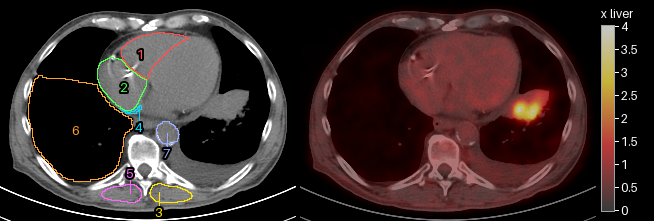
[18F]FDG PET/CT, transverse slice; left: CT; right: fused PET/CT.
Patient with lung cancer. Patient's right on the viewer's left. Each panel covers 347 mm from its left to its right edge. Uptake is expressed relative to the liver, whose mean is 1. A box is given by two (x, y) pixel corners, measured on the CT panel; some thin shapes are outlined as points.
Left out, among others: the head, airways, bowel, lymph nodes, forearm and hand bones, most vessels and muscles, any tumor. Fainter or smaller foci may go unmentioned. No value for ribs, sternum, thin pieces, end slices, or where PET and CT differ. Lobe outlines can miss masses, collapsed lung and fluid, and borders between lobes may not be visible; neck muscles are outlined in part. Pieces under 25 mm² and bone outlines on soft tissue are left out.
Thoracic level.
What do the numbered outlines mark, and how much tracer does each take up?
1: right ventricle, mean uptake 0.7 times the liver's
2: right atrium, mean uptake 0.7 times the liver's
3: left deep back muscles, mean uptake 0.4 times the liver's
4: inferior vena cava
5: right deep back muscles, mean uptake 0.5 times the liver's
6: right lower lobe, mean uptake 0.3 times the liver's
7: aorta, mean uptake 0.7 times the liver's
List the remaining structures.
Left lower lobe: (180, 88)-(269, 164); mean uptake 0.4 times the liver's
Right middle lobe: (38, 28)-(114, 83); mean uptake 0.2 times the liver's
Left upper lobe: (213, 27)-(266, 97); mean uptake 0.2 times the liver's
Myocardium: outline (195, 37) (208, 39) (215, 46) (220, 60) (219, 71) (209, 96) (198, 105) (182, 108) (179, 105) (197, 96) (209, 79) (212, 58) (206, 46) (195, 43) (186, 47) (157, 75) (153, 86) (149, 76) (153, 67) (172, 48); mean uptake 0.7 times the liver's
Left atrium: (146, 89)-(177, 113); mean uptake 0.6 times the liver's
Left ventricle: (154, 44)-(211, 104); mean uptake 0.7 times the liver's
Sternum: (141, 21)-(156, 30)
Vertebrae (parts of two levels): (128, 136)-(167, 180) and (139, 181)-(150, 193); mean uptake 0.8 times the liver's
Right ribs: (40, 43)-(55, 61) and (24, 80)-(31, 99) and (23, 117)-(30, 135) and (37, 157)-(67, 186) and outline (127, 164) (129, 165) (128, 170) (117, 182) (96, 189) (88, 189) (91, 185) (110, 177)
Left ribs: (246, 42)-(261, 58) and (267, 80)-(275, 100) and (262, 120)-(270, 140) and outline (161, 162) (173, 173) (192, 183) (197, 188) (193, 189) (174, 182) (160, 169) (159, 165) and outline (248, 164) (251, 165) (249, 170) (237, 181) (222, 189) (214, 190) (222, 186)
There is a focus of increased uptake in the chest, left of the midline, next to the left lower lobe and the left upper lobe (peak uptake 3.9 times the liver's mean), at (212, 93)-(245, 122).